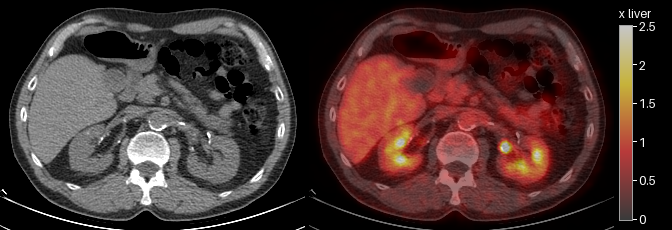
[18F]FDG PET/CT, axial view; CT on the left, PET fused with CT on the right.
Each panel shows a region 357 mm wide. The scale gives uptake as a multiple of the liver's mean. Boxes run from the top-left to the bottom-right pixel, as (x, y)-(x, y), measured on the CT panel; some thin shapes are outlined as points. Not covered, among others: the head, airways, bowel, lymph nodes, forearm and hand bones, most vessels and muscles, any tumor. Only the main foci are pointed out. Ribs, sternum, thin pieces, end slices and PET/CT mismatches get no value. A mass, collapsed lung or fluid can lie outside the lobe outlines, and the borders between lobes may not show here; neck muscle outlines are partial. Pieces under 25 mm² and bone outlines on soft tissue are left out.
Abdomen.
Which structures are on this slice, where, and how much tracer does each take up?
Gallbladder, (104, 69)-(125, 91), about 0.3 x liver. The left kidney is at (187, 136)-(239, 181), about 1.3 x liver. Right kidney (68, 124)-(113, 172): about 1.4 x liver. Liver (29, 54)-(116, 163): here 1.0 times the whole liver's mean. Pancreas (135, 74)-(158, 103) and (180, 89)-(202, 113): about 0.7 x liver. The stomach with its contents is at (125, 41)-(157, 71), about 0.6 x liver. Aorta (148, 110)-(167, 130): about 0.8 x liver. IVC at (125, 105)-(144, 114). The left paraspinal muscles are at (153, 181)-(210, 211), about 0.3 x liver. Right paraspinal muscles, (78, 180)-(139, 208), about 0.3 x liver. Left psoas muscle at (171, 140)-(178, 167). The right psoas muscle is at (120, 146)-(125, 167). Vertebrae (parts of two levels), (128, 132)-(168, 167) and (126, 169)-(138, 183) and (156, 169)-(166, 186) and (134, 177)-(159, 204), about 0.6 x liver. Right ribs at (28, 77)-(36, 89) and (21, 107)-(25, 121) and (31, 154)-(40, 166) and (67, 183)-(78, 189). Left ribs at (266, 57)-(272, 68) and (275, 87)-(283, 100) and (278, 123)-(283, 136) and (251, 169)-(263, 181) and (219, 191)-(230, 196).
On PET there is increased uptake at (192, 142)-(200, 152) and (225, 151)-(231, 160), in or next to the left kidney (brightest of these: peak above the display maximum of 2.5 x liver). Increased uptake in or close to the right kidney lies at (87, 138)-(95, 146) and (87, 155)-(96, 163); brightest of these: peak above the display maximum of 2.5 x liver.